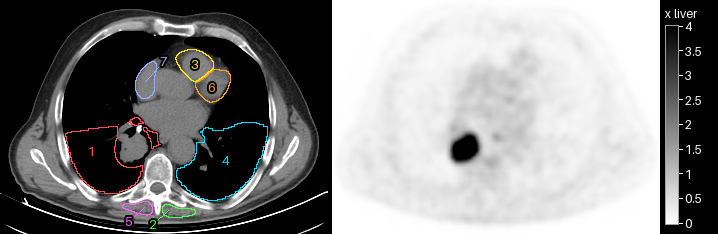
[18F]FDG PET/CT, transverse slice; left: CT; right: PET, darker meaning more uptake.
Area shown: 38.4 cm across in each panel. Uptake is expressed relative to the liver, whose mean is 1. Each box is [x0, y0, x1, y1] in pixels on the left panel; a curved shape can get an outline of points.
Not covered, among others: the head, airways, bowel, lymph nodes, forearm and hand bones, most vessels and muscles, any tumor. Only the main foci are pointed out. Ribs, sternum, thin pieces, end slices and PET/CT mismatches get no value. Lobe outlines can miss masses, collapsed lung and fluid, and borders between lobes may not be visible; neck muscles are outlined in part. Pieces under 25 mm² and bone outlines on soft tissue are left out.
Chest.
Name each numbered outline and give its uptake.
1: right lower lobe, mean uptake 0.3 times the liver's
2: left deep back muscles, mean uptake 0.4 times the liver's
3: right ventricle, mean uptake 0.7 times the liver's
4: left lower lobe, mean uptake 0.3 times the liver's
5: right deep back muscles, mean uptake 0.5 times the liver's
6: myocardium
7: right atrium, mean uptake 0.8 times the liver's
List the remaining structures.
Right middle lobe: [63, 33, 175, 132]; mean uptake 0.3 times the liver's
Left upper lobe: [185, 37, 268, 129]; mean uptake 0.2 times the liver's
Right upper lobe: outline 118,32 142,32 109,41 84,56 98,42
Left atrium: [146, 101, 202, 133]; mean uptake 0.8 times the liver's
Aorta: [155, 71, 185, 96] and [168, 137, 194, 164]; mean uptake 0.8 times the liver's
Left scapula: outline 294,137 298,139 298,145 295,151 280,168 271,173 271,171 281,163
Right scapula: outline 33,149 38,150 42,154 45,163 56,177 64,182 73,184 75,188 70,188 59,182 43,164 36,162 31,156 31,150
Sternum: [159, 23, 191, 35]
Vertebrae (parts of two levels): [129, 154, 185, 206] and [154, 202, 160, 213]; mean uptake 0.6 times the liver's
Right ribs: [81, 37, 99, 52] and [56, 95, 62, 122] and [58, 137, 69, 166] and [79, 181, 97, 200] and [113, 181, 143, 201]
Left ribs: [244, 47, 258, 61] and [269, 99, 275, 124] and [263, 140, 273, 163] and outline 256,175 259,178 253,188 237,203 227,207 232,201 231,198 and [182, 192, 207, 207]
A focus of increased uptake lies in the right lung field, in or next to the right lower lobe, at [117, 131, 149, 164]; peak above 4 times the liver's mean, the top of the scale.